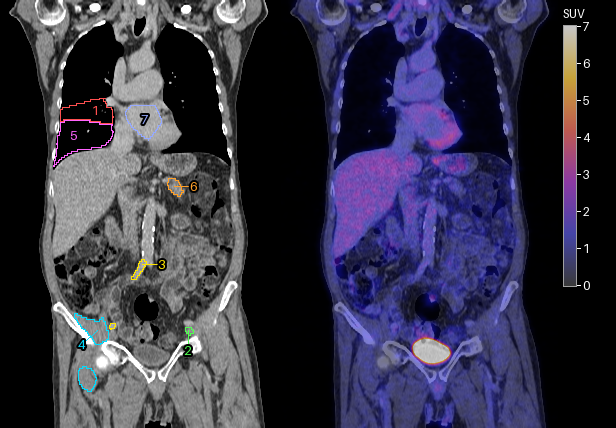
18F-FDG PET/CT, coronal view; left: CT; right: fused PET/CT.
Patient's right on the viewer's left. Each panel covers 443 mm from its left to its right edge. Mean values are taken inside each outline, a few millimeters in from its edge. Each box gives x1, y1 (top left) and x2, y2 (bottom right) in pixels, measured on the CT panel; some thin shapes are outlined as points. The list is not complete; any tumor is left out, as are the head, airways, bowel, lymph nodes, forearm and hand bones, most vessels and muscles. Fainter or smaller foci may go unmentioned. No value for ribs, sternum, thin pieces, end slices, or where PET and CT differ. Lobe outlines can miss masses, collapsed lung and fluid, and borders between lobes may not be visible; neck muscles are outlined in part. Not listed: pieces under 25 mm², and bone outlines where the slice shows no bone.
The plane lies in the middle of the trunk.
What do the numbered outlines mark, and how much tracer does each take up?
1: right middle lobe, SUVmean 0.3
2: left external iliac or femoral vein
3: right iliac or femoral artery, SUVmean 1.5
4: right iliopsoas, SUVmean 0.9
5: right lower lobe, SUVmean 0.2
6: pancreas, SUVmean 1.3
7: left atrium, SUVmean 1.7
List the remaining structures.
Urinary bladder: x1=130 y1=336 x2=170 y2=365; peak above SUV 7, the top of the scale
Liver: x1=52 y1=148 x2=140 y2=256; SUVmean 2.1
Left lower lobe: x1=164 y1=116 x2=230 y2=162; SUVmean 0.2
Left upper lobe: x1=156 y1=26 x2=219 y2=132; SUVmean 0.3
Right upper lobe: x1=62 y1=24 x2=120 y2=106; SUVmean 0.3
Stomach: x1=151 y1=152 x2=195 y2=175; SUVmean 1.7
Left thyroid lobe: x1=146 y1=9 x2=153 y2=33
Right thyroid lobe: x1=129 y1=13 x2=133 y2=27
Myocardium: x1=148 y1=116 x2=181 y2=149; SUVmean 2.2
Right atrium: x1=114 y1=116 x2=134 y2=142; SUVmean 1.3
Left ventricle: x1=149 y1=120 x2=172 y2=142; SUVmean 2.1
Aorta: x1=140 y1=197 x2=155 y2=260 and x1=128 y1=53 x2=153 y2=72; SUVmean 1.6
Left iliac artery: x1=184 y1=319 x2=193 y2=326
Left common iliac artery: x1=147 y1=259 x2=152 y2=266
Right external iliac or femoral vein: x1=110 y1=330 x2=116 y2=339
Inferior vena cava: x1=119 y1=188 x2=136 y2=252 and x1=110 y1=131 x2=133 y2=157 and x1=124 y1=176 x2=126 y2=181; SUVmean 1.4
Portal and splenic vein: x1=162 y1=178 x2=167 y2=183
Pulmonary artery: x1=121 y1=71 x2=161 y2=98; SUVmean 1.5
Left gluteus minimus: x1=228 y1=297 x2=233 y2=305
Right gluteus minimus: x1=60 y1=317 x2=70 y2=339
Left iliopsoas: x1=194 y1=291 x2=227 y2=373; SUVmean 0.9
Left acetabulum and pubic bone: outline 194,336 199,342 199,350 192,352 188,356 183,354 178,356 171,364 164,380 158,378 157,370 167,363 176,347 181,342; SUVmean 1.0
Left ilium: x1=219 y1=282 x2=236 y2=309; SUVmean 1.0
Right hip bone: outline 104,342 115,342 125,347 140,364 155,372 152,380 148,382 145,375 132,361 110,363 102,348; SUVmean 0.8
Right ilium: outline 57,302 61,302 66,311 73,317 73,320 86,332 91,343 85,343 81,334 68,324 62,313 55,311 54,306; SUVmean 1.1
Left clavicle: x1=181 y1=6 x2=189 y2=12
Right clavicle: x1=90 y1=4 x2=98 y2=10
Right femur: x1=96 y1=355 x2=108 y2=369
Left humerus: x1=217 y1=0 x2=244 y2=23; SUVmean 0.4
Right humerus: x1=35 y1=0 x2=64 y2=25; SUVmean 0.5
Vertebra: x1=138 y1=0 x2=143 y2=3
Right ribs: x1=95 y1=21 x2=103 y2=25 and x1=79 y1=32 x2=86 y2=37 and x1=67 y1=47 x2=72 y2=53 and x1=60 y1=62 x2=65 y2=68 and x1=60 y1=81 x2=62 y2=87 and x1=57 y1=99 x2=61 y2=108 and x1=55 y1=122 x2=59 y2=132 and x1=52 y1=150 x2=55 y2=159 and x1=49 y1=182 x2=52 y2=196
Left ribs: x1=173 y1=24 x2=185 y2=29 and x1=194 y1=34 x2=202 y2=40 and x1=208 y1=51 x2=213 y2=57 and x1=212 y1=68 x2=216 y2=74 and x1=215 y1=86 x2=219 y2=93 and x1=218 y1=103 x2=222 y2=112 and x1=222 y1=124 x2=226 y2=134 and x1=228 y1=148 x2=230 y2=157 and x1=231 y1=180 x2=232 y2=189